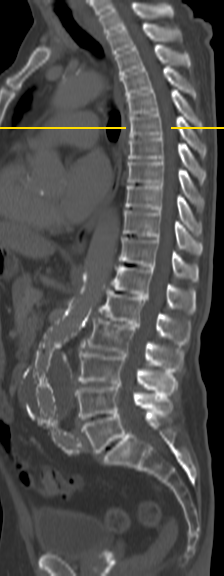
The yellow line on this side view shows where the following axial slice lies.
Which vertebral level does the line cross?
The slice is at T6.
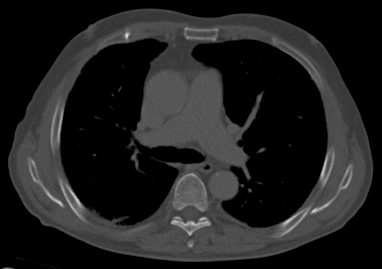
Axial CT, bone window.
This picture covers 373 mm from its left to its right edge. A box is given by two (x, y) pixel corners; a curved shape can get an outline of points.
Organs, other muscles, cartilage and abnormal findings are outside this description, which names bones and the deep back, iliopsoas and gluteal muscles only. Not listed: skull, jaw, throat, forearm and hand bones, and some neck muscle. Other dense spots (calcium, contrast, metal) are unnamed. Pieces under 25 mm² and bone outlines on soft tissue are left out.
Part of T5: (187, 240)-(192, 247). T6 vertebra at (173, 174)-(206, 211) and (170, 220)-(209, 234). Left 4th rib: outline (282, 44) (296, 50) (314, 67) (322, 85) (317, 85) (314, 78) (310, 76) (309, 70) (299, 60) (280, 48). The left 5th rib is at (320, 149)-(334, 188). The left 6th rib is at outline (307, 207) (308, 211) (305, 216) (291, 230) (282, 236) (272, 236) (277, 233) (281, 223). Right 5th rib at (50, 104)-(63, 153). The right 6th rib is at outline (60, 180) (71, 189) (82, 204) (83, 219) (85, 220) (81, 219) (67, 202). The sternum is at (183, 27)-(218, 40). The left scapula is at outline (349, 165) (352, 166) (352, 174) (347, 186) (340, 190) (327, 206) (310, 214) (312, 209) (321, 206) (335, 195). The right scapula is at outline (29, 158) (33, 160) (43, 185) (64, 206) (53, 201) (43, 188) (33, 180) (28, 165). Left deep back muscles at (197, 229)-(234, 247). Right deep back muscles: (149, 227)-(185, 247).